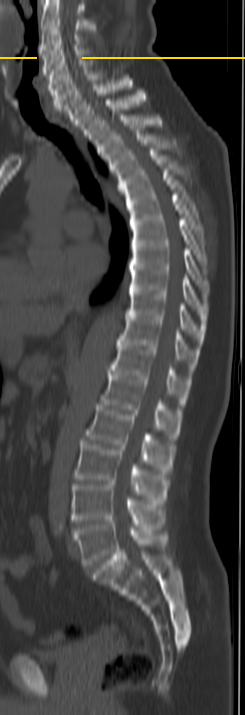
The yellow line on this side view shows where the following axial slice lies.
The slice is at C4.
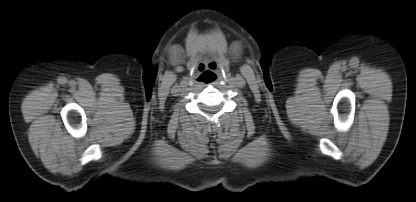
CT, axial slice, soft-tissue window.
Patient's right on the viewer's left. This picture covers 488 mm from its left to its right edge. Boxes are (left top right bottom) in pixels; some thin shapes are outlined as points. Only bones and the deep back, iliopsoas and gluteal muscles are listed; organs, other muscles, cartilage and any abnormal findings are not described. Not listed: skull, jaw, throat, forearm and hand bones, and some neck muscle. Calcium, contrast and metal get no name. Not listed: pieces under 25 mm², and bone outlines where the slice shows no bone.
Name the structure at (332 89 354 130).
Left humerus.
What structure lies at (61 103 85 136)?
Right humerus.
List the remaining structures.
Right scapula: (83 145 99 162)
C4 vertebra: (197 86 222 104) and (221 102 234 111) and (186 104 200 111) and (227 91 236 97) and (186 93 193 98)
Part of C5: (189 103 197 109)
Left scapula: (321 139 339 157)